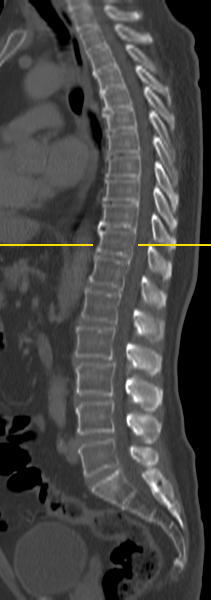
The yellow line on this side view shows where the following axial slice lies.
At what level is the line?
The line crosses the T11 vertebral body.
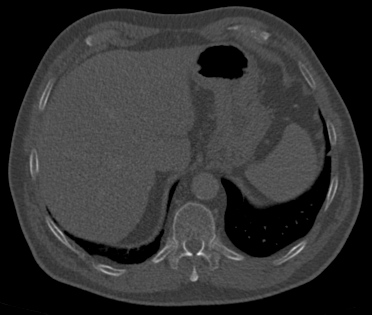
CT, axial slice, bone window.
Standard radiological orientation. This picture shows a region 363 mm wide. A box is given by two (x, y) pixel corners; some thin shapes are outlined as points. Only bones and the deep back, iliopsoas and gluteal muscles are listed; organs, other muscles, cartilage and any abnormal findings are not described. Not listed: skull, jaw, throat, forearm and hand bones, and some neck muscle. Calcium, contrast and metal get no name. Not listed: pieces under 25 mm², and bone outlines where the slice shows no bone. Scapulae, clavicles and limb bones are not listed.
| Structure | Location |
|---|---|
| part of T10 | (190, 266)-(196, 280) |
| T11 | (170, 203)-(218, 269) |
| left rib 7 | (299, 63)-(315, 88) |
| left rib 8 | (327, 121)-(335, 145) |
| left rib 9 | (324, 178)-(337, 211) |
| left rib 10 | (273, 241)-(304, 265) |
| left rib 11 | (215, 239)-(243, 259) |
| right rib 7 | (39, 83)-(52, 109) |
| right rib 8 | (30, 150)-(38, 178) |
| right rib 9 | (47, 220)-(78, 252) |
| right rib 10 | (97, 264)-(126, 275) |
| right rib 11 | (153, 239)-(172, 262) |
| left paraspinal muscles | (201, 263)-(261, 286) |
| right paraspinal muscles | (127, 263)-(189, 288) |